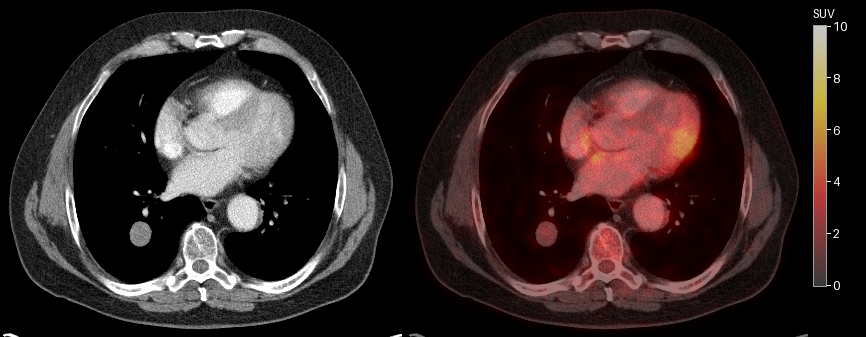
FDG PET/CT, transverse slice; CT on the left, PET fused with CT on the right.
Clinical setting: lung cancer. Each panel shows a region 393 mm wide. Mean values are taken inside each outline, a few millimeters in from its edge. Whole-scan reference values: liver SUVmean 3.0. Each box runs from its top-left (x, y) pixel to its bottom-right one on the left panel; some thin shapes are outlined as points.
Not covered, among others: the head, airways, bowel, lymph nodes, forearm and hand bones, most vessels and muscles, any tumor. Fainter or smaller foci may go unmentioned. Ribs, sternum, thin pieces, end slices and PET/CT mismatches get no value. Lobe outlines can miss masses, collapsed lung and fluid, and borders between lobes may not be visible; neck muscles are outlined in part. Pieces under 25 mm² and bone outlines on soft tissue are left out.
Thoracic level.
Outlined structures:
Lower lobe of the left lung: (225, 168) to (337, 280); mean SUV 0.7, well below the liver
Lower lobe of the right lung: (74, 172) to (204, 283); mean SUV 0.7, well below the liver
Middle lobe of the right lung: (74, 53) to (218, 187); mean SUV 0.5, well below the liver
Upper lobe of the left lung: outline (241, 51) (280, 56) (297, 65) (329, 118) (337, 148) (337, 167) (316, 167) (267, 177) (295, 138) (298, 110) (287, 87) (261, 67) (242, 60) (239, 57); mean SUV 0.5, well below the liver
Heart muscle: outline (261, 91) (277, 91) (287, 96) (297, 112) (297, 126) (286, 152) (269, 169) (250, 172) (245, 165) (261, 158) (281, 134) (284, 124) (281, 108) (272, 101) (261, 104) (235, 132) (228, 132) (219, 126) (218, 121); mean SUV 3.0, similar to the liver
Left atrium: (173, 147) to (243, 195); mean SUV 2.8, similar to the liver
Right atrium: (151, 99) to (184, 158); mean SUV 2.4, below the liver
Left ventricle: (214, 102) to (283, 164); mean SUV 2.9, similar to the liver
Right ventricle: (184, 76) to (261, 120); mean SUV 1.9, below the liver
Aorta: (227, 195) to (258, 231) and (184, 118) to (213, 149); mean SUV 2.6, similar to the liver
Left paraspinal muscles: (207, 282) to (249, 303); mean SUV 1.3
Right paraspinal muscles: (156, 284) to (197, 304); mean SUV 1.0
Sternum: (195, 35) to (223, 47)
Vertebrae (parts of two levels): (170, 224) to (233, 291) and (199, 287) to (206, 300); mean SUV 2.8
Right ribs: outline (99, 79) (103, 83) (90, 101) (73, 134) (77, 112) and (67, 190) to (80, 247) and outline (171, 272) (172, 277) (161, 289) (151, 289) (141, 294) (121, 294) (105, 283) (144, 284) (163, 278)
Left ribs: (308, 75) to (330, 112) and (335, 168) to (344, 218) and outline (316, 259) (303, 280) (286, 291) (268, 292) (244, 286) (253, 282) (263, 284) (284, 281) (297, 275) and (230, 273) to (239, 282)